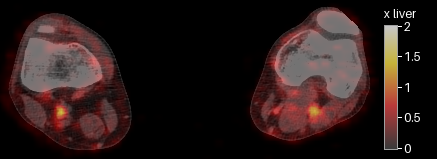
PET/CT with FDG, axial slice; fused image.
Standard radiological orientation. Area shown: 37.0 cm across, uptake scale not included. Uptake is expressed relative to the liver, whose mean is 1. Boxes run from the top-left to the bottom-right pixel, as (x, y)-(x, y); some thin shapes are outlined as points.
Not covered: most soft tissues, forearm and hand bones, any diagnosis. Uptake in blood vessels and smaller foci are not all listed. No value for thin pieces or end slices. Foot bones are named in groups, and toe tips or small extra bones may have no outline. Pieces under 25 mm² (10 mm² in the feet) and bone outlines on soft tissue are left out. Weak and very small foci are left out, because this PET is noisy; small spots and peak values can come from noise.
Knee region.
Left femur (275, 30)-(361, 97): about 0.1 x liver. The right femur is at (21, 37)-(101, 91), about 0.1 x liver. The left kneecap is at (317, 11)-(357, 34), about 0.1 x liver. The right kneecap is at (36, 24)-(56, 32).